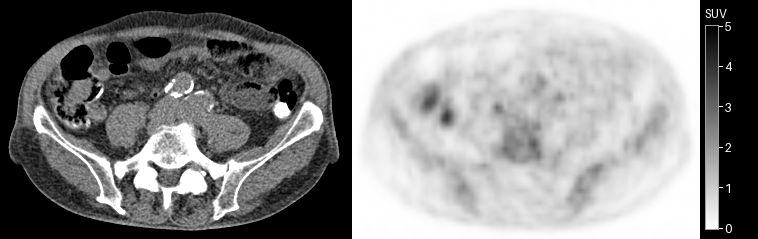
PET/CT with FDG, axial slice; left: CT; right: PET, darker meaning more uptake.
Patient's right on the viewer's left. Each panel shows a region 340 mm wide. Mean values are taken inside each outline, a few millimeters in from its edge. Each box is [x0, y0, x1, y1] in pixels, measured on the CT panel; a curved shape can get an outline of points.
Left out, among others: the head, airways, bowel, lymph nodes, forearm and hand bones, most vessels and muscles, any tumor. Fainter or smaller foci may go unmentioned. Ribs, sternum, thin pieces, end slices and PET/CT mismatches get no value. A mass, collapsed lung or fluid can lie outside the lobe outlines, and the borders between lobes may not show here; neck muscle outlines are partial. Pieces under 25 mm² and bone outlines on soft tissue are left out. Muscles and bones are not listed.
Pelvis.
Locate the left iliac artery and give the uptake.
At [179, 94, 210, 122]; SUVmean about 1.4.
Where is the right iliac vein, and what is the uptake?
At [146, 101, 170, 131]; SUVmean about 1.6.
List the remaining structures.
Right iliac artery: [165, 74, 192, 97]; SUVmean about 1.6